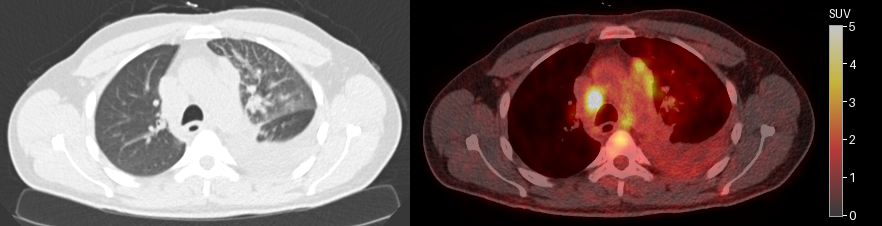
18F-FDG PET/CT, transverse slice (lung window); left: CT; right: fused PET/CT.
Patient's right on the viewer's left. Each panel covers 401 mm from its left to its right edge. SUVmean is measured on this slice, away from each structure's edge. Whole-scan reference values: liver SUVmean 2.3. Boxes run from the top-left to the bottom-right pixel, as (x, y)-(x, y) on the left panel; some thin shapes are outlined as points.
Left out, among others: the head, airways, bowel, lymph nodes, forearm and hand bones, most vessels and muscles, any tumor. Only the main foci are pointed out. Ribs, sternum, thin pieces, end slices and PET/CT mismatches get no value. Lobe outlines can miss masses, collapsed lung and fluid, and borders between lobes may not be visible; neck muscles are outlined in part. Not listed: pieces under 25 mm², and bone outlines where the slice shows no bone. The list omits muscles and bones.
Thoracic level.
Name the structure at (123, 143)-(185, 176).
Right lower lobe.
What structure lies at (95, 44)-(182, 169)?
Right upper lobe, SUVmean 0.6, well below the liver.
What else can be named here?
Left upper lobe: (207, 38)-(316, 133); SUVmean 1.2, below the liver
Aorta: (180, 61)-(243, 133); SUVmean 1.9, below the liver
Focal uptake in the chest, right of the midline, next to the aorta, at (171, 87)-(190, 112): peak above SUV 5, the top of the scale. There is a focus of increased uptake in the chest, left of the midline, next to the left upper lobe (peak SUV 3.9 in this picture), at (221, 62)-(230, 71). Focal uptake in the chest, left of the midline, next to the left upper lobe and the aorta, at (230, 75)-(241, 94): peak SUV 3.8 in this picture. Focal uptake in the chest, near the midline, next to the aorta, at (208, 118)-(214, 125): peak SUV 3.6 in this picture.